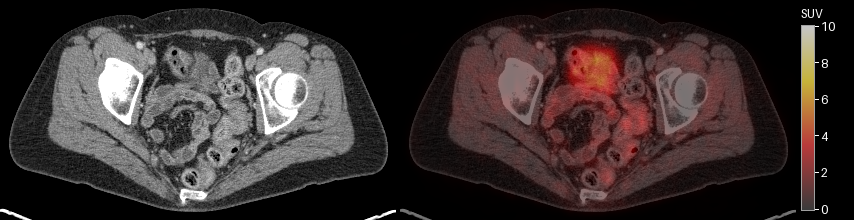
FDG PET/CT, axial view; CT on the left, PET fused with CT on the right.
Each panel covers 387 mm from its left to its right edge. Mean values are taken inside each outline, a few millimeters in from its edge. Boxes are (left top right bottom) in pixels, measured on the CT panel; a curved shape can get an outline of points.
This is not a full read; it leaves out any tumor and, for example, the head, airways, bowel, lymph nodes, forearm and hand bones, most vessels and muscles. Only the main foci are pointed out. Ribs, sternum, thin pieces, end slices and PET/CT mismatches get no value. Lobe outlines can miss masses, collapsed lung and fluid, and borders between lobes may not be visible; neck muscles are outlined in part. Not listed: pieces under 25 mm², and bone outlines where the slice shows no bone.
Pelvic level.
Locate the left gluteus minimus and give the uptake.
At (299 70 321 123); SUVmean 1.2.
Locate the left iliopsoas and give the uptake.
At (258 42 298 68); SUVmean 0.9.
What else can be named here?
Right external iliac or femoral artery: (136 41 143 48)
Left external iliac or femoral vein: (245 53 257 69)
Left gluteus medius: (310 73 343 129); SUVmean 0.8
Right gluteus maximus: outline 56,102 71,119 140,159 164,184 166,194 153,191 92,155 59,143 50,131 51,112; SUVmean 0.6
Right external iliac or femoral vein: (144 49 155 65)
Left external iliac or femoral artery: (256 47 263 54)
Right gluteus medius: (55 52 87 118); SUVmean 0.8
Right ilium and acetabulum: (99 58 143 123); SUVmean 0.7
Left ilium and acetabulum: (256 67 298 134); SUVmean 0.5
Coccyx or lowest sacrum: (179 189 206 200)
Urinary bladder: (183 56 213 88); peak SUV 5.5 in this picture
Left gluteus maximus: outline 342,116 348,119 352,132 351,143 346,148 295,161 244,188 222,191 225,181 248,162 282,144 323,132; SUVmean 0.6
Right gluteus minimus: (81 58 104 111); SUVmean 1.2
Right iliopsoas: (98 32 143 68); SUVmean 0.9
Left femur: (274 71 305 108); SUVmean 0.3